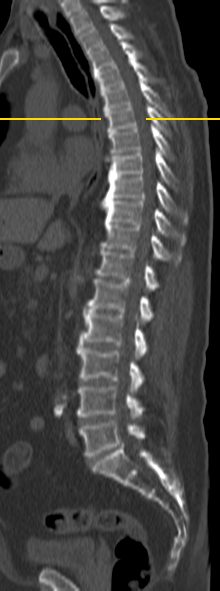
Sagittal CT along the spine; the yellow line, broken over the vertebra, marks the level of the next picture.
The line runs through the body of T6.
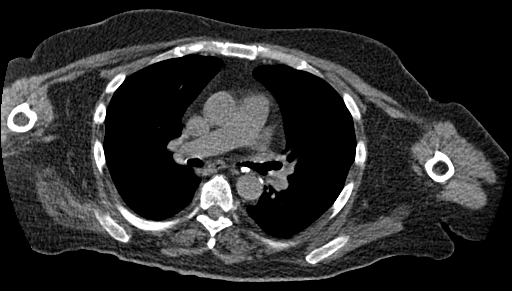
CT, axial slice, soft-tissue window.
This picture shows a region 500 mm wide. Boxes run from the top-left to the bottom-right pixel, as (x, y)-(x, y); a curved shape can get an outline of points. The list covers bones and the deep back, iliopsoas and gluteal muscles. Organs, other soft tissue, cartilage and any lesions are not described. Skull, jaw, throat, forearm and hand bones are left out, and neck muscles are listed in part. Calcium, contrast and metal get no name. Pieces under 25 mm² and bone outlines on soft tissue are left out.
Anatomy:
Part of T5: (208, 238)-(214, 247)
T6: (201, 176)-(231, 210) and (197, 216)-(231, 235)
Left rib 3: (297, 62)-(320, 75)
Left rib 4: (345, 94)-(359, 118)
Left rib 5: (355, 144)-(364, 164)
Left rib 6: (329, 184)-(351, 218)
Right rib 3: (151, 47)-(182, 63)
Right rib 4: (106, 74)-(123, 92)
Right rib 5: (95, 105)-(105, 123)
Right rib 6: (95, 142)-(103, 172)
Right rib 7: outline (121, 210) (125, 210) (141, 221) (156, 222) (157, 224) (158, 222) (178, 221) (167, 228) (154, 227) (149, 229) (132, 223) (124, 217) and (188, 207)-(197, 216)
Sternum: (222, 43)-(257, 58)
Left humerus: (426, 151)-(453, 181)
Right humerus: (7, 103)-(35, 132)
Left scapula: outline (339, 237) (346, 239) (333, 252) (313, 263) (307, 260) (307, 256) (313, 251)
Right scapula: (98, 216)-(127, 241)
Left paraspinal muscles: (218, 228)-(253, 255)
Right paraspinal muscles: (175, 224)-(207, 246)